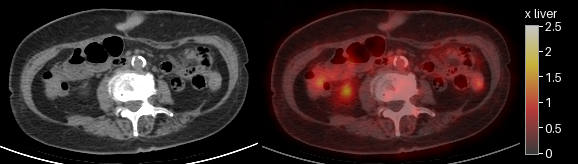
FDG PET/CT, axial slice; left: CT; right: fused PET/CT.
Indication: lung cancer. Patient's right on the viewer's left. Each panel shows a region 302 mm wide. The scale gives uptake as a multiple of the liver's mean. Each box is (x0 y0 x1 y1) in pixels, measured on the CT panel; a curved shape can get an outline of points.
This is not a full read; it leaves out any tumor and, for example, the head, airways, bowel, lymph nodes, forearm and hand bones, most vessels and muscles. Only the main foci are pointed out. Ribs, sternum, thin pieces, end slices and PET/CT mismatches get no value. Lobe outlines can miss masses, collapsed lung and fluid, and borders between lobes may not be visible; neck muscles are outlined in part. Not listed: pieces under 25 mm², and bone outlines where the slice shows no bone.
Abdominal level.
[{"structure": "aorta", "location": "(131 57 144 69)"}, {"structure": "left deep back muscles", "location": "(140 117 182 137)", "uptake": "mean uptake 0.3 times the liver's"}, {"structure": "right deep back muscles", "location": "(87 119 131 139)", "uptake": "mean uptake 0.3 times the liver's"}, {"structure": "left psoas", "location": "(158 81 170 103)"}, {"structure": "right psoas", "location": "(97 80 111 110)", "uptake": "mean uptake 0.3 times the liver's"}, {"structure": "vertebrae (parts of two levels)", "location": "outline 125,75 146,78 149,82 147,103 171,113 141,114 136,121 136,135 132,120 121,113 135,113 144,105 144,101 120,100 115,96 117,85 and (115 108 120 113)"}]